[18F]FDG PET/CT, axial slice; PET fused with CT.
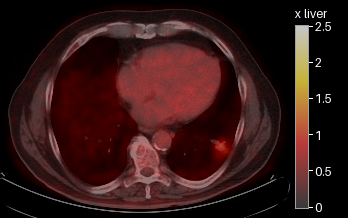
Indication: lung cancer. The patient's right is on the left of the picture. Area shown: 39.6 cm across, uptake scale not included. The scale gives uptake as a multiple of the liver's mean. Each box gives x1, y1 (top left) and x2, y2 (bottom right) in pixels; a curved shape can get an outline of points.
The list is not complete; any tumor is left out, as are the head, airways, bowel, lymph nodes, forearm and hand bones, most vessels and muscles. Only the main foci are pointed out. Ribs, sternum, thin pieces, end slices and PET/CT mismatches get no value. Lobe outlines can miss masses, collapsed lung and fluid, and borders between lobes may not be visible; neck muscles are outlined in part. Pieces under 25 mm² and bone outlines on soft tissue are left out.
Chest.
On this slice:
Left lower lobe: x1=166 y1=123 x2=233 y2=179; mean uptake 0.3 times the liver's
Right lower lobe: x1=51 y1=95 x2=136 y2=184; mean uptake 0.4 times the liver's
Right middle lobe: x1=54 y1=37 x2=116 y2=100; mean uptake 0.3 times the liver's
Left upper lobe: x1=191 y1=62 x2=239 y2=133; mean uptake 0.2 times the liver's
Myocardium: outline 199,56 208,57 218,64 220,81 214,96 202,111 189,118 181,118 179,113 196,106 208,93 215,76 213,66 208,62 199,61 191,65 175,81 157,87 156,84 186,60; mean uptake 0.6 times the liver's
Left atrium: x1=133 y1=95 x2=177 y2=125; mean uptake 0.6 times the liver's
Right atrium: x1=116 y1=60 x2=152 y2=103; mean uptake 0.5 times the liver's
Left ventricle: x1=156 y1=62 x2=214 y2=113; mean uptake 0.6 times the liver's
Right ventricle: x1=140 y1=43 x2=201 y2=84; mean uptake 0.5 times the liver's
Aorta: x1=152 y1=130 x2=171 y2=149; mean uptake 0.6 times the liver's
Left deep back muscles: x1=151 y1=184 x2=181 y2=195; mean uptake 0.3 times the liver's
Right deep back muscles: x1=116 y1=184 x2=143 y2=197; mean uptake 0.2 times the liver's
Sternum: x1=138 y1=26 x2=153 y2=37
Vertebrae (parts of two levels): x1=124 y1=138 x2=170 y2=186 and x1=146 y1=185 x2=149 y2=197; mean uptake 0.5 times the liver's
Right ribs: x1=62 y1=39 x2=79 y2=61 and x1=46 y1=84 x2=52 y2=108 and x1=49 y1=134 x2=60 y2=162 and x1=93 y1=180 x2=118 y2=193
Left ribs: x1=215 y1=38 x2=232 y2=59 and x1=238 y1=78 x2=245 y2=100 and x1=235 y1=120 x2=243 y2=144 and outline 220,170 223,170 214,180 202,187 186,186 175,180 177,176 188,181 202,181